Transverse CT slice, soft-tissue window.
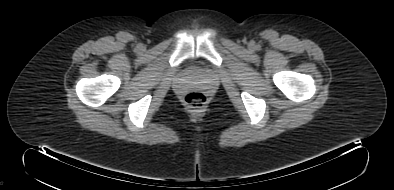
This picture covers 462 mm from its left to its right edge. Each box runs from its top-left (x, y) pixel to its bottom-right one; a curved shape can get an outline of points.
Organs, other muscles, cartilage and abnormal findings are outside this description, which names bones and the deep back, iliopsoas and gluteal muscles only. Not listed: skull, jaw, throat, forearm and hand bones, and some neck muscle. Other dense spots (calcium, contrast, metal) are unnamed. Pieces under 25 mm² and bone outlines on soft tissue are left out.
Pelvic level.
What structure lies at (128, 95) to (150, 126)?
Right ischium.
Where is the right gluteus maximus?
Outline (74, 104) (101, 114) (128, 129) (165, 128) (173, 132) (176, 139) (171, 143) (143, 143) (92, 130) (78, 121) (73, 112).
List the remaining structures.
Left ischium: (241, 92) to (264, 123)
Left femur: (273, 71) to (315, 101)
Left pubic bone: (196, 33) to (221, 65)
Left gluteus maximus: outline (313, 103) (317, 104) (317, 109) (300, 125) (258, 142) (232, 147) (224, 147) (222, 144) (223, 134) (230, 129) (242, 126) (262, 127) (292, 109)
Right iliopsoas: (109, 53) to (128, 72)
Right pubic bone: (169, 33) to (193, 66)
Right femur: (76, 74) to (120, 106)
Left iliopsoas: (266, 50) to (286, 69)